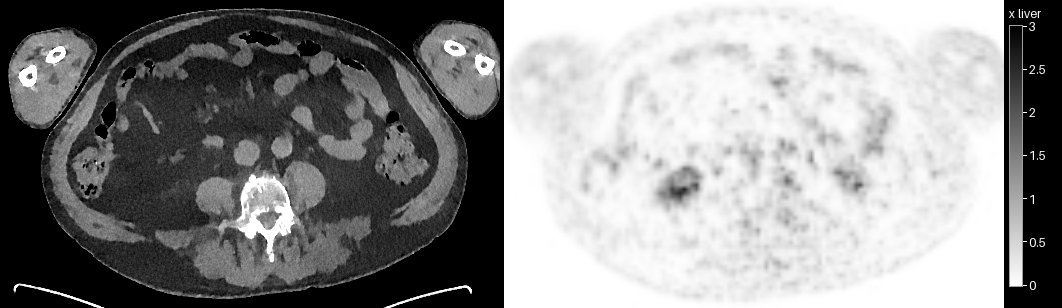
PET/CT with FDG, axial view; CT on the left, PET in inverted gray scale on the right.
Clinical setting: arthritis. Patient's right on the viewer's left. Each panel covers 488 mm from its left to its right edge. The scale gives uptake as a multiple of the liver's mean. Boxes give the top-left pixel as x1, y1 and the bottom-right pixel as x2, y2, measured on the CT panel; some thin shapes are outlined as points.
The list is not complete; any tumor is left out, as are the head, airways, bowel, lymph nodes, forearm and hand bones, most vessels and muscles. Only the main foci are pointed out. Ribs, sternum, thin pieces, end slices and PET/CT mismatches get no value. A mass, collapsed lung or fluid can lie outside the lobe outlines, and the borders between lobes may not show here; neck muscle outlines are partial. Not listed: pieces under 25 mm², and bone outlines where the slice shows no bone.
Abdominal level.
On this slice:
Aorta: x1=272 y1=138 x2=292 y2=157; about 0.9 x liver
IVC: x1=233 y1=141 x2=259 y2=166; about 0.8 x liver
Left paraspinal muscles: x1=277 y1=228 x2=344 y2=278; about 0.3 x liver
Right paraspinal muscles: x1=196 y1=237 x2=265 y2=282; about 0.3 x liver
Left psoas muscle: x1=289 y1=163 x2=322 y2=207; about 0.2 x liver
Right psoas muscle: x1=197 y1=177 x2=235 y2=215; about 0.2 x liver
Vertebrae (parts of two levels): outline 251,174 275,177 284,186 291,212 302,220 301,226 291,224 290,232 280,226 271,239 268,252 268,240 255,226 250,227 247,235 235,226 219,229 225,220 233,222 242,215 240,191 and x1=280 y1=227 x2=287 y2=235 and x1=248 y1=228 x2=256 y2=238 and x1=268 y1=253 x2=273 y2=261; about 0.4 x liver
There is increased uptake at x1=167 y1=187 x2=183 y2=196 (up to 2.6 x liver).